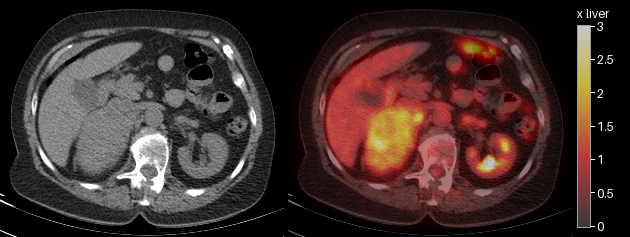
18F-FDG PET/CT, axial view; left: CT; right: fused PET/CT.
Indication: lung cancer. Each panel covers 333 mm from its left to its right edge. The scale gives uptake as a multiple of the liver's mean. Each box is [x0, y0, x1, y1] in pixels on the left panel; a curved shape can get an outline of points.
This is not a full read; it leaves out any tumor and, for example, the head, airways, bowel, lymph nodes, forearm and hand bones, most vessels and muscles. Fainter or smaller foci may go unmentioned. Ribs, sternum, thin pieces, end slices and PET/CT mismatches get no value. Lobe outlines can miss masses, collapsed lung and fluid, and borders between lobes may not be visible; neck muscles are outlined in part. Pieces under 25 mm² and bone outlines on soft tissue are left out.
The slice passes through the abdomen.
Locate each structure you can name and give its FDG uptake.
[{"structure": "gallbladder", "location": "[72, 79, 98, 108]", "uptake": "about 0.8 x liver"}, {"structure": "left kidney", "location": "[178, 133, 227, 178]", "uptake": "about 1.4 x liver"}, {"structure": "liver", "location": "outline 126,42 137,42 141,46 109,69 90,78 73,81 72,96 89,110 79,118 78,137 76,135 69,145 66,164 56,164 47,155 38,132 38,111 46,89 70,63 82,60 97,49", "uptake": "here 1.0 times the whole liver's mean"}, {"structure": "pancreas", "location": "[111, 75, 139, 99] and [177, 117, 182, 120]", "uptake": "about 0.7 x liver"}, {"structure": "stomach with its contents", "location": "[115, 63, 130, 73]"}, {"structure": "aorta", "location": "[145, 107, 163, 126]", "uptake": "about 1.0 x liver"}, {"structure": "IVC", "location": "[110, 98, 134, 128]", "uptake": "about 1.1 x liver away from the focus"}, {"structure": "left paraspinal muscles", "location": "[153, 189, 200, 211]", "uptake": "about 0.4 x liver"}, {"structure": "right paraspinal muscles", "location": "[89, 185, 137, 207]", "uptake": "about 0.3 x liver"}, {"structure": "vertebrae (parts of two levels)", "location": "[117, 134, 167, 190] and [151, 185, 157, 190] and [141, 200, 147, 204]", "uptake": "about 0.7 x liver"}, {"structure": "right ribs", "location": "[32, 96, 36, 113] and [40, 149, 52, 169] and [81, 184, 98, 188]"}, {"structure": "left ribs", "location": "[250, 109, 255, 124] and [231, 161, 243, 177] and [186, 190, 203, 195]"}]
Increased uptake in or close to the left kidney lies at [191, 156, 209, 170] and [214, 142, 219, 150]; highest among them: peak above the display maximum of 3 x liver.
Focal uptake in the IVC, at [127, 114, 132, 120]: up to 2.5 x liver.
There is increased uptake outside the named organs at [177, 45, 189, 51] (up to 2.6 x liver). Uptake is also increased at [82, 131, 99, 150], [107, 112, 118, 120] and [113, 128, 119, 136] (brightest of these: up to 2.7 x liver).